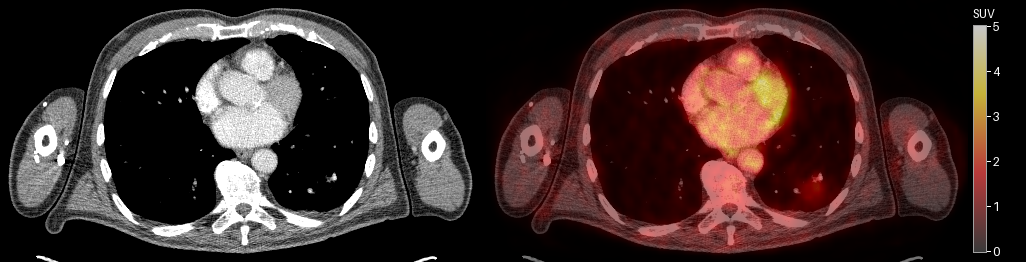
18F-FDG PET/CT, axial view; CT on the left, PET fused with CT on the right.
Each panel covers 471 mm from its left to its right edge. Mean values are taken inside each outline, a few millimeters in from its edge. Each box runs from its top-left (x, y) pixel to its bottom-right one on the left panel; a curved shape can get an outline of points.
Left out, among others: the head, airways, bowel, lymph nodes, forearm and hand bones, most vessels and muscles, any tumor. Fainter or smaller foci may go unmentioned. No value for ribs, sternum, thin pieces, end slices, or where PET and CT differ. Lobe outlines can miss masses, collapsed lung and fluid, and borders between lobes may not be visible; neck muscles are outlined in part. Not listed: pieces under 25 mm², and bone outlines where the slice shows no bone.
Thoracic level.
Structures:
- Lower lobe of the left lung: (269, 111) to (368, 211); mean SUV 0.6
- Lower lobe of the right lung: (104, 112) to (234, 223); mean SUV 0.5
- Middle lobe of the right lung: (105, 38) to (246, 122); mean SUV 0.4
- Upper lobe of the left lung: (267, 35) to (368, 123); mean SUV 0.5
- Upper lobe of the right lung: (165, 38) to (238, 54)
- Heart muscle: (261, 66) to (306, 125); mean SUV 3.4
- Left atrium: (215, 104) to (283, 146); mean SUV 2.3
- Right atrium: (192, 66) to (221, 117); mean SUV 2.0
- Left ventricle: (256, 89) to (288, 117)
- Right ventricle: (233, 47) to (275, 79); mean SUV 2.1
- Aorta: (221, 75) to (257, 105) and (252, 149) to (277, 173); mean SUV 2.1
- Left paraspinal muscles: (250, 224) to (292, 242); mean SUV 0.9
- Right paraspinal muscles: (196, 228) to (240, 243); mean SUV 0.9
- Left humerus: (422, 130) to (444, 161); mean SUV 0.9
- Right humerus: (34, 124) to (56, 159); mean SUV 0.8
- Sternum: (216, 24) to (247, 38)
- Vertebrae (parts of two levels): (212, 164) to (274, 233) and (242, 226) to (248, 243); mean SUV 1.4
- Right ribs: (139, 41) to (157, 54) and (104, 69) to (115, 96) and (98, 123) to (103, 143) and (101, 160) to (111, 180) and (113, 194) to (135, 222) and (211, 201) to (225, 214) and (152, 224) to (191, 236)
- Left ribs: (304, 32) to (332, 48) and (361, 74) to (372, 99) and (369, 121) to (377, 140) and (366, 154) to (374, 176) and (341, 188) to (361, 214) and outline (262, 196) (279, 210) (321, 222) (312, 227) (290, 222) (277, 210) (263, 206) (261, 204)